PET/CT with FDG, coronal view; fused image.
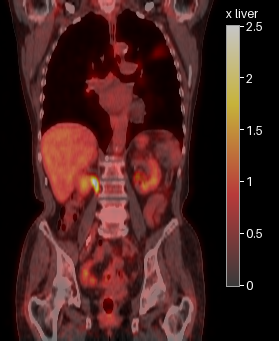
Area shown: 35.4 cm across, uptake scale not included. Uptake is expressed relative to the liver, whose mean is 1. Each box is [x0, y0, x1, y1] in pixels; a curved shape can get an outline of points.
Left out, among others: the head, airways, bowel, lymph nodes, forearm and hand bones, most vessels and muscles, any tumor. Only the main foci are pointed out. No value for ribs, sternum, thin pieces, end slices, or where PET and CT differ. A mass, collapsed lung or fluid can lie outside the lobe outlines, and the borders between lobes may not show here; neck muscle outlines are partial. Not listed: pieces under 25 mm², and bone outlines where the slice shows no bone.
The plane lies in the middle of the trunk.
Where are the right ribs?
At [73, 16, 79, 24] and [60, 28, 65, 33] and [53, 44, 56, 49] and [46, 56, 49, 62] and [42, 69, 46, 74] and [42, 78, 45, 87] and [40, 94, 43, 102] and [40, 109, 42, 118] and [38, 131, 40, 140] and [38, 153, 40, 162].
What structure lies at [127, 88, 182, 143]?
Left lower lobe, mean uptake 0.1 times the liver's.
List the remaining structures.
Right iliopsoas: outline 92,197 95,197 96,209 90,234 80,247 77,259 72,262 67,253 61,249 60,244 78,243 80,222; mean uptake 0.3 times the liver's
Left atrium: [100, 88, 129, 108]; mean uptake 0.6 times the liver's
Vertebrae (parts of six levels): [97, 0, 115, 8] and [106, 9, 109, 12] and [105, 163, 122, 177] and [101, 181, 126, 196] and [100, 200, 125, 215] and [100, 216, 126, 231]; mean uptake 0.6 times the liver's
Right kidney: [74, 172, 92, 193]; mean uptake 1.3 times the liver's
Left ilium, acetabulum and ischium: outline 172,219 177,219 178,224 161,241 156,253 156,262 164,290 156,291 154,294 156,299 153,306 149,306 140,315 146,253 154,249 162,237 164,228; mean uptake 0.4 times the liver's
Left humerus: [173, 0, 197, 18]; mean uptake 0.2 times the liver's
Left gluteus medius: [164, 228, 190, 293]; mean uptake 0.3 times the liver's
Liver: [42, 122, 96, 202]; mean uptake on this slice 1.0 times the whole liver's mean
Myocardium: [131, 103, 144, 115]
Left femur: [163, 297, 192, 340] and [152, 288, 164, 302]; mean uptake 0.2 times the liver's
Right common iliac vein: [91, 222, 97, 234]
Left iliac vein: [123, 238, 137, 252]
Left kidney: [131, 160, 160, 193]; mean uptake 1.0 times the liver's
Right femur: [28, 282, 71, 340]; mean uptake 0.2 times the liver's
Right iliac artery: [86, 235, 93, 246]
Right iliac vein: [80, 247, 85, 262]
Left gluteus minimus: outline 158,253 163,253 164,265 174,290 170,290 167,287 158,268
Left iliopsoas: [146, 232, 161, 252]
Left clavicle: [146, 3, 152, 8]
Stomach: [135, 135, 148, 149]
Left scapula: [166, 0, 170, 5] and [178, 19, 183, 21] and [190, 66, 191, 77]
Right upper lobe: [43, 13, 108, 96]; mean uptake 0.1 times the liver's
Sacrum: [101, 232, 123, 237]
Pulmonary artery: [90, 78, 110, 90] and [121, 63, 134, 74]; mean uptake 0.6 times the liver's
Right clavicle: [67, 3, 73, 12]
Right lower lobe: [42, 94, 112, 149]; mean uptake 0.2 times the liver's
Right scapula: [52, 0, 55, 5]
Right middle lobe: [56, 88, 90, 99]
Right adrenal gland: [90, 150, 96, 162]
Right humerus: [23, 0, 48, 21]; mean uptake 0.3 times the liver's
Left upper lobe: [116, 9, 178, 93]; mean uptake 0.2 times the liver's
Left psoas: [126, 181, 144, 237]; mean uptake 0.2 times the liver's
Aorta: [113, 113, 128, 152] and [116, 44, 126, 49]; mean uptake 0.6 times the liver's
Left ribs: [137, 13, 142, 18] and [156, 22, 161, 30] and [165, 34, 168, 43] and [170, 50, 174, 55] and [174, 63, 178, 68] and [177, 75, 180, 80] and [179, 88, 183, 96] and [181, 103, 183, 112] and [182, 125, 185, 134] and [182, 147, 184, 152] and [177, 169, 180, 174]
Left ischium: [131, 319, 137, 331]
Right gluteus medius: [29, 235, 47, 296]; mean uptake 0.3 times the liver's
Right ilium and acetabulum: outline 44,219 50,234 71,260 79,294 79,306 75,306 75,303 72,302 72,294 68,287 59,287 58,284 53,284 56,277 57,257 53,244 40,231 40,222 43,222; mean uptake 0.5 times the liver's
Pancreas: [149, 160, 153, 162]
Spleen: [156, 141, 180, 168] and [163, 131, 169, 137]; mean uptake 0.5 times the liver's
Right gluteus minimus: outline 51,247 56,253 57,268 48,290 42,296 37,296 45,287 47,281
Right inferior pubic (ischiopubic) ramus: [86, 316, 90, 327]
Increased uptake in or close to the right kidney lies at [92, 178, 96, 190]; peak above 2.5 times the liver's mean, the top of the scale.